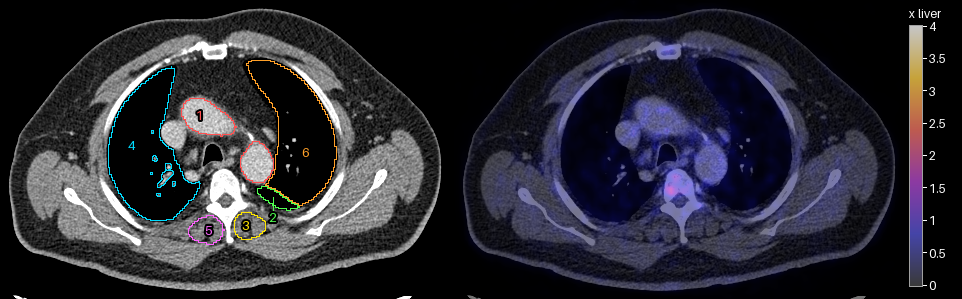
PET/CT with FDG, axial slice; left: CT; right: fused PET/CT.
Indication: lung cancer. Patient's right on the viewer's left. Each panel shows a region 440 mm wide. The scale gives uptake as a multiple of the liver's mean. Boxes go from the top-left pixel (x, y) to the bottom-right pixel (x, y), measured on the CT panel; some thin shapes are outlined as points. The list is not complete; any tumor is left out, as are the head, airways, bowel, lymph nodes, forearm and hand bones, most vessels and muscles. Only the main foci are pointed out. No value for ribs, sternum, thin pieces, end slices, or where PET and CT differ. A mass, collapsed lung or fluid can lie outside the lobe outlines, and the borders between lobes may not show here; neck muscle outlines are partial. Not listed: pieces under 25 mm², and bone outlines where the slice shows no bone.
Chest.
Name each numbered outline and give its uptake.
1: aorta, mean uptake 0.6 times the liver's
2: left lower lobe
3: left deep back muscles, mean uptake 0.2 times the liver's
4: right upper lobe, mean uptake 0.2 times the liver's
5: right deep back muscles, mean uptake 0.2 times the liver's
6: left upper lobe, mean uptake 0.2 times the liver's
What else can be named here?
Left scapula: outline (380, 170) (386, 173) (383, 181) (363, 201) (344, 215) (329, 220) (318, 235) (307, 233) (327, 219) (340, 216) (353, 207) (369, 190) (376, 173)
Right scapula: outline (67, 188) (75, 192) (101, 223) (108, 227) (119, 228) (138, 239) (140, 243) (136, 244) (127, 236) (98, 223) (82, 205) (70, 201) (65, 196)
Sternum: (202, 43) to (226, 59)
Vertebra: (207, 169) to (254, 229); mean uptake 0.9 times the liver's
Right ribs: outline (155, 66) (157, 67) (146, 74) (136, 87) (123, 98) (111, 120) (110, 127) (104, 131) (106, 121) (118, 98) (137, 78) and outline (103, 183) (137, 224) (144, 228) (131, 224) (114, 207) (114, 204) (104, 191)
Left ribs: outline (295, 69) (313, 81) (327, 98) (339, 121) (341, 133) (332, 122) (331, 115) (320, 97) and outline (340, 175) (342, 175) (341, 182) (321, 210) (307, 219) (294, 219) (302, 217) (313, 209) and (242, 185) to (247, 192)